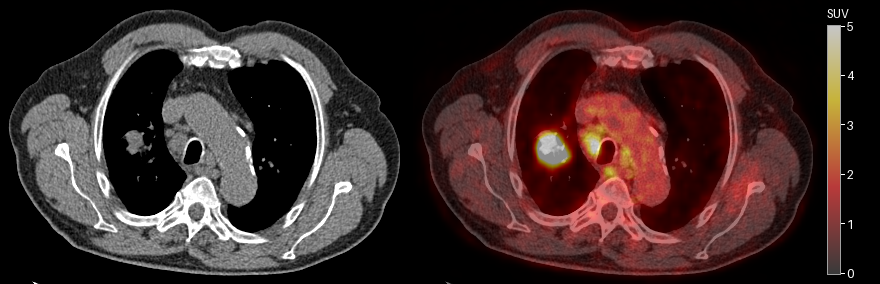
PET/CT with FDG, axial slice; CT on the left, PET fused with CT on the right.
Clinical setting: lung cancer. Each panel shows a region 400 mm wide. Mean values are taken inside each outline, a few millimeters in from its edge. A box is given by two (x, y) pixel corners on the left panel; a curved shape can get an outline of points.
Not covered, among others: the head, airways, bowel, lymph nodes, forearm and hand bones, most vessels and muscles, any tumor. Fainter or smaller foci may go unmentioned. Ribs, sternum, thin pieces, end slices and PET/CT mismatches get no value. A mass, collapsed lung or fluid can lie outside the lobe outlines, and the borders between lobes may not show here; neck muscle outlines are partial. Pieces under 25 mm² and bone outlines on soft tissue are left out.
The slice passes through the chest.
Left lower lobe: (228, 206)-(270, 231). The right lower lobe is at (129, 197)-(171, 214). Left upper lobe (229, 61)-(316, 222): SUVmean about 0.5. Right upper lobe (103, 51)-(185, 208): SUVmean about 0.6. The aorta is at (186, 94)-(256, 205), SUVmean about 1.8. Left deep back muscles, (195, 229)-(231, 254), SUVmean about 0.9. Right deep back muscles (152, 225)-(185, 245): SUVmean about 0.9. The left scapula is at outline (342, 181) (349, 182) (350, 189) (340, 192) (335, 197) (324, 222) (295, 245) (294, 256) (284, 257) (301, 236) (311, 231) (324, 218) (332, 202) (335, 185). Right scapula: outline (62, 143) (68, 147) (72, 174) (77, 187) (94, 204) (102, 219) (115, 228) (114, 231) (95, 226) (98, 221) (96, 210) (74, 187) (69, 163) (55, 153) (57, 146). The sternum is at (201, 45)-(233, 67). Vertebrae (parts of two levels), (183, 177)-(218, 207) and outline (185, 200) (190, 201) (187, 208) (187, 222) (182, 220) (165, 230) (159, 230) (159, 226) (166, 218) (183, 210) and (202, 208)-(227, 239) and (188, 221)-(201, 240), SUVmean about 1.6. The right ribs are at outline (118, 71) (105, 101) (99, 160) (95, 150) (97, 111) (111, 80) and (97, 171)-(109, 196) and outline (177, 193) (181, 196) (179, 206) (157, 224) (127, 223) (117, 216) (118, 212) (156, 215) (174, 201). Left ribs: outline (286, 58) (305, 71) (319, 102) (323, 146) (318, 168) (310, 183) (317, 152) (316, 112) (306, 82) and (283, 204)-(302, 226) and outline (218, 204) (219, 212) (234, 228) (260, 236) (262, 240) (245, 242) (230, 236) (213, 214) (213, 208).
There is a focus of increased uptake in the right lung field, in or next to the right upper lobe (peak over SUV 5, where the scale ends), at (123, 133)-(156, 166). A focus of increased uptake lies in the chest, right of the midline, at (172, 134)-(186, 154); peak over SUV 5, where the scale ends. There is a focus of increased uptake in the chest, near the midline, next to the spine (peak SUV 3.7 in this picture), at (193, 170)-(198, 174).